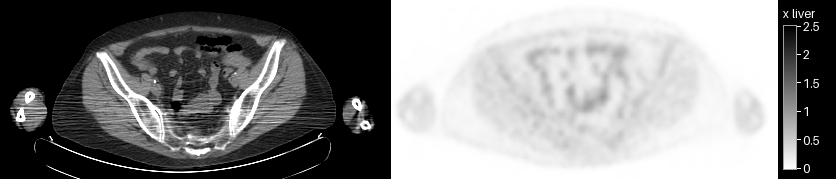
PET/CT with FDG, axial view; CT on the left, PET in inverted gray scale on the right.
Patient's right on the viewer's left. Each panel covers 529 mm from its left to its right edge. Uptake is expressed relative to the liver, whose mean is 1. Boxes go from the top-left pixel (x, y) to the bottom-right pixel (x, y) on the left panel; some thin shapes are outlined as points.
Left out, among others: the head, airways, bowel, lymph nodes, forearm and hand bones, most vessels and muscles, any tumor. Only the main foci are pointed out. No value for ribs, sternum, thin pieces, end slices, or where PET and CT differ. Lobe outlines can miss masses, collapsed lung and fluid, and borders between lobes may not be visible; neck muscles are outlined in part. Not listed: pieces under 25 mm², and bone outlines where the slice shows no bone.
Pelvis.
Structures:
- Left iliac artery: (231, 73) to (234, 77)
- Left iliac vein: (230, 78) to (236, 86)
- Right iliac vein: (152, 85) to (159, 95)
- Left gluteus maximus: outline (290, 103) (296, 104) (296, 110) (290, 117) (241, 146) (230, 148) (232, 143) (245, 135) (262, 118); mean uptake 0.2 times the liver's
- Right gluteus maximus: outline (97, 114) (110, 116) (142, 136) (160, 143) (169, 151) (169, 154) (147, 149) (111, 134) (99, 124) (96, 119); mean uptake 0.3 times the liver's
- Left gluteus medius: (260, 54) to (302, 112); mean uptake 0.3 times the liver's
- Right gluteus medius: outline (88, 68) (94, 70) (102, 89) (131, 114) (135, 120) (134, 123) (113, 114) (93, 111) (86, 105) (84, 74); mean uptake 0.3 times the liver's
- Left gluteus minimus: outline (283, 48) (291, 52) (284, 74) (281, 80) (263, 96) (263, 91) (278, 69) (280, 52); mean uptake 0.3 times the liver's
- Right gluteus minimus: outline (96, 62) (100, 63) (107, 79) (125, 101) (125, 105) (106, 90) (96, 70)
- Left iliopsoas: outline (269, 47) (271, 48) (259, 75) (250, 86) (242, 88) (234, 78) (237, 70) (249, 71) (260, 61); mean uptake 0.3 times the liver's
- Right iliopsoas: (116, 64) to (151, 94); mean uptake 0.3 times the liver's
- Left ilium: outline (279, 40) (284, 42) (278, 54) (275, 74) (260, 94) (251, 118) (234, 136) (232, 116) (235, 104) (244, 91) (258, 79) (274, 43); mean uptake 0.4 times the liver's
- Right ilium: outline (98, 52) (104, 52) (124, 83) (134, 93) (147, 99) (154, 107) (161, 126) (160, 138) (151, 137) (141, 127) (128, 101) (111, 84) (107, 71) (96, 54); mean uptake 0.5 times the liver's
- Sacrum: outline (233, 107) (232, 136) (223, 149) (214, 148) (215, 143) (211, 140) (205, 144) (209, 150) (198, 155) (188, 152) (183, 147) (171, 149) (162, 142) (160, 116) (155, 108) (165, 114) (163, 117) (167, 122) (164, 123) (170, 127) (175, 136) (208, 139) (228, 124) (229, 111); mean uptake 0.4 times the liver's